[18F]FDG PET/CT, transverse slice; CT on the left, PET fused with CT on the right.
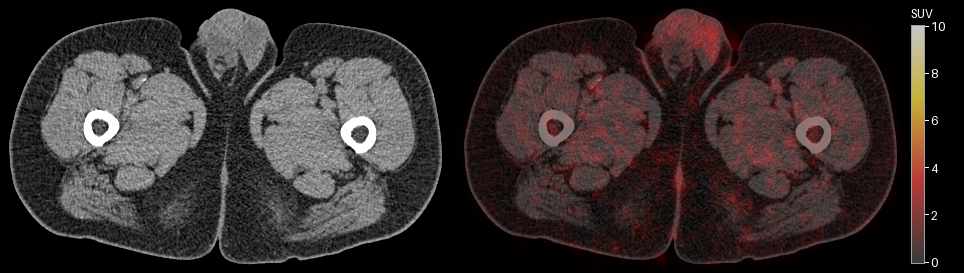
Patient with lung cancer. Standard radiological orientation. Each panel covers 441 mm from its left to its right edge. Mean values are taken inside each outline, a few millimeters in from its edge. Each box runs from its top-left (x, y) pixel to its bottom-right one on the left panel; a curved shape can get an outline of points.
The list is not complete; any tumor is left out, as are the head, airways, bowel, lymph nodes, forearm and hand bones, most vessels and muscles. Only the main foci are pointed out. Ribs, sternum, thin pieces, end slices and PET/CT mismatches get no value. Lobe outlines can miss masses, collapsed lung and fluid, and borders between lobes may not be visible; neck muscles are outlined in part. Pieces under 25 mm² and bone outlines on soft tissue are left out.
Upper thighs.
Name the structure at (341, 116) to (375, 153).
Left femur, mean SUV 1.0.
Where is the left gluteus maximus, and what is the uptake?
At (316, 174) to (382, 227); mean SUV 0.5.
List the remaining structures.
Right femur: (83, 110) to (118, 146); mean SUV 0.9
Right gluteus maximus: (68, 173) to (127, 218); mean SUV 0.5